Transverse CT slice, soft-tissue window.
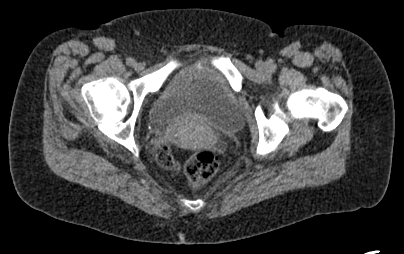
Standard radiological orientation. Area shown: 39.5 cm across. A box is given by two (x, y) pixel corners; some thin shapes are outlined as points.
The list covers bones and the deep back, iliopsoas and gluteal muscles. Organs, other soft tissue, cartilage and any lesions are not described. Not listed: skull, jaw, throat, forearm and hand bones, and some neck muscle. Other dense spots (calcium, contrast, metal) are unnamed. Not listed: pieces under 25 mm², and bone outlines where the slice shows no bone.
The slice passes through the pelvis.
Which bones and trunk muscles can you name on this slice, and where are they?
Left acetabulum and ischium: (255, 107)-(287, 153). Left pubic bone at (211, 57)-(241, 90). Right hip bone around the acetabulum: outline (170, 61) (177, 61) (180, 66) (157, 90) (148, 92) (138, 108) (132, 130) (138, 151) (135, 155) (102, 132) (99, 122) (120, 117) (125, 110) (127, 113) (135, 104) (128, 84) (160, 70). Coccyx or lowest sacrum: (184, 199)-(203, 209). The left femur is at (272, 88)-(346, 131). The right femur is at (81, 77)-(129, 123). The left gluteus maximus is at outline (341, 133) (347, 134) (349, 147) (346, 164) (335, 177) (276, 193) (232, 212) (216, 209) (216, 202) (228, 185) (259, 168) (321, 153). The right gluteus maximus is at outline (50, 128) (68, 147) (100, 157) (157, 188) (166, 198) (166, 212) (156, 215) (56, 172) (45, 156) (45, 137). Right gluteus medius at (48, 70)-(70, 133). Right gluteus minimus at (64, 93)-(86, 124). Left iliopsoas at (281, 71)-(306, 87). Right iliopsoas at (101, 56)-(124, 73).